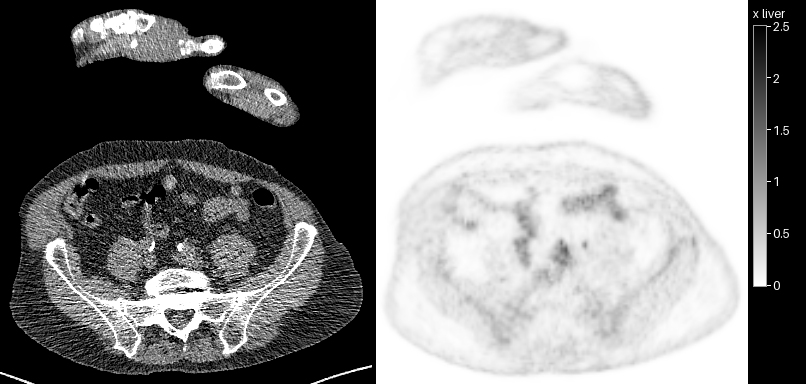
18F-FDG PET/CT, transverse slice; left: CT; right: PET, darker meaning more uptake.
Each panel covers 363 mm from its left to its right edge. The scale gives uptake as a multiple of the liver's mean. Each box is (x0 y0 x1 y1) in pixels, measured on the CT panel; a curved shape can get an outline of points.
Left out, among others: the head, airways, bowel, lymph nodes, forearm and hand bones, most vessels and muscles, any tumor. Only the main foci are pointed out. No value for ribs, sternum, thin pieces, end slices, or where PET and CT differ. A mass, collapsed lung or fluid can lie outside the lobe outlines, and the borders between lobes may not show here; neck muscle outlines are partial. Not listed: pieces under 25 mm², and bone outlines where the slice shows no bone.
Pelvis.
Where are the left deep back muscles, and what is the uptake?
At (190 331 218 360); mean uptake 0.3 times the liver's.
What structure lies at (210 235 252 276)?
Left psoas, mean uptake 0.3 times the liver's.
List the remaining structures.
Left iliac artery: (178 241 195 253)
Right iliac artery: (141 237 155 253)
Right iliacus: outline 70,254 75,255 78,269 85,278 107,281 117,286 120,293 105,297 88,290 77,280; mean uptake 0.3 times the liver's
Vertebra: (148 269 205 294); mean uptake 0.5 times the liver's
Right ilium: outline 56,239 63,241 70,270 87,292 102,300 120,300 121,312 140,336 137,349 131,356 115,347 116,337 107,322 47,262 45,250; mean uptake 0.5 times the liver's
Left iliacus: outline 290,230 292,248 286,268 268,282 244,288 242,281 254,277 272,263; mean uptake 0.2 times the liver's
Left iliac vein: (173 252 201 266)
Left ilium: outline 298,223 306,223 316,231 307,255 285,281 256,305 244,330 245,341 235,351 225,353 219,333 238,301 238,293 259,289 284,271 292,255; mean uptake 0.5 times the liver's
Left gluteus medius: outline 316,246 321,254 320,276 312,293 295,310 269,327 253,328 253,318 265,301 295,276; mean uptake 0.3 times the liver's
Left gluteus maximus: (250 329 278 345)
Right gluteus medius: outline 45,269 52,270 74,297 107,324 109,337 77,322 53,302 45,288; mean uptake 0.2 times the liver's
Right deep back muscles: (141 332 177 362); mean uptake 0.3 times the liver's
Sacrum: (121 291 236 341); mean uptake 0.4 times the liver's
Right common iliac vein: (144 254 155 268)
Right psoas: (108 240 140 280); mean uptake 0.2 times the liver's